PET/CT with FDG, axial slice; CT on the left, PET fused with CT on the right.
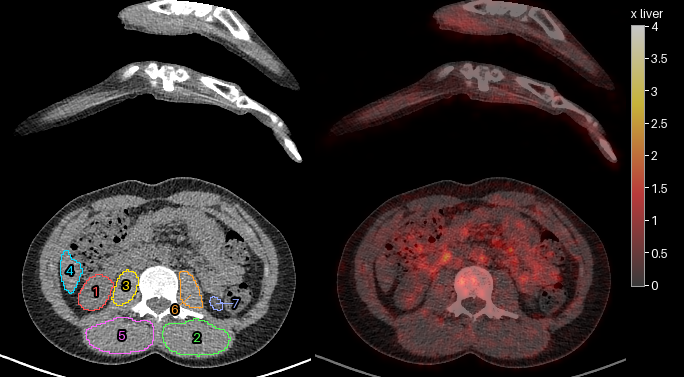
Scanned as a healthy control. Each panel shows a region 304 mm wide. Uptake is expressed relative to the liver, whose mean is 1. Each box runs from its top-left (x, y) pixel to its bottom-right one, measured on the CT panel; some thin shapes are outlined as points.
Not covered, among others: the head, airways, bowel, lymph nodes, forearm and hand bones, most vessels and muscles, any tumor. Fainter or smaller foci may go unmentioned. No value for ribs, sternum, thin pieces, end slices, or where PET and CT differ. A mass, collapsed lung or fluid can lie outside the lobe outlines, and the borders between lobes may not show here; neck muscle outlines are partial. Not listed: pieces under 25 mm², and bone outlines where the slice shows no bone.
Abdomen.
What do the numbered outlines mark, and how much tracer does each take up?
1: right kidney
2: left deep back muscles, mean uptake 0.3 times the liver's
3: right psoas, mean uptake 0.4 times the liver's
4: liver
5: right deep back muscles, mean uptake 0.3 times the liver's
6: left psoas, mean uptake 0.3 times the liver's
7: left kidney
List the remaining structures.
Aorta: (157, 251) to (171, 264)
Inferior vena cava: (138, 260) to (145, 264)
Vertebra: (134, 266) to (202, 320); mean uptake 1.0 times the liver's